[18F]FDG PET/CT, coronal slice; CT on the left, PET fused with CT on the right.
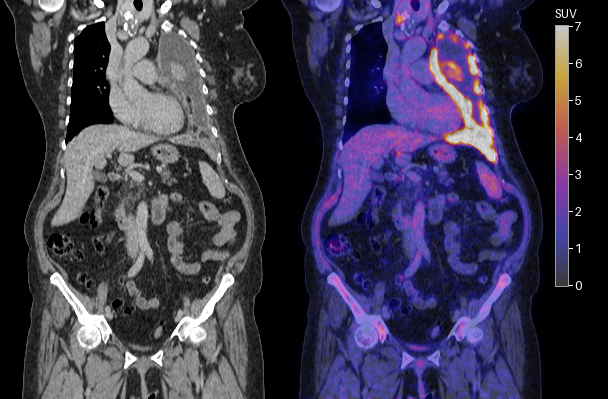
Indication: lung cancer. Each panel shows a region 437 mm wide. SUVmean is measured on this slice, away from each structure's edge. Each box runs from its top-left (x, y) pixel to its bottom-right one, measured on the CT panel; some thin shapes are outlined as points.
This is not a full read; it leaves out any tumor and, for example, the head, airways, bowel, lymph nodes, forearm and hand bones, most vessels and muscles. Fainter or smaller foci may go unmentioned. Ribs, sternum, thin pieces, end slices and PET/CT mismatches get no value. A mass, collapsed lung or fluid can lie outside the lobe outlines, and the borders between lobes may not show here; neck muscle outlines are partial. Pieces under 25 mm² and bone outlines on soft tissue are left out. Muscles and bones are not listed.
The plane lies in the middle of the trunk.
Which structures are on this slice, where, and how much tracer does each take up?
Urinary bladder at (131, 345) to (150, 349). Gallbladder: (93, 172) to (104, 181). The liver is at outline (90, 126) (126, 127) (130, 131) (135, 131) (142, 135) (151, 135) (159, 139) (132, 153) (132, 162) (125, 166) (119, 164) (119, 152) (116, 149) (105, 153) (104, 160) (106, 164) (103, 168) (92, 167) (92, 190) (80, 208) (78, 216) (64, 224) (52, 226) (51, 219) (65, 196) (66, 146) (82, 129), SUVmean 2.1. The right lower lobe is at outline (93, 116) (111, 116) (111, 121) (109, 123) (93, 123) (92, 125) (83, 126) (72, 138) (65, 141) (68, 124) (75, 124), SUVmean 0.6, well below the liver. The right middle lobe is at (69, 81) to (111, 123), SUVmean 0.7, well below the liver. The right upper lobe is at (73, 22) to (109, 83), SUVmean 0.6, well below the liver. Pancreas (160, 165) to (174, 184) and (122, 191) to (130, 201) and (128, 180) to (137, 188): SUVmean 1.5, below the liver. The spleen is at (199, 161) to (224, 198), SUVmean 2.9, above the liver. The stomach is at (152, 144) to (178, 164), SUVmean 2.4; in or next to it: peak above SUV 7, the top of the scale. The left thyroid lobe is at (136, 0) to (152, 21), SUVmean 2.0, similar to the liver. Right thyroid lobe, (122, 0) to (135, 18), SUVmean 1.9, similar to the liver. Myocardium, outline (152, 92) (167, 92) (176, 97) (180, 103) (184, 112) (184, 126) (177, 134) (158, 134) (144, 125) (140, 109) (147, 114) (155, 126) (165, 131) (174, 131) (181, 125) (179, 111) (171, 99) (154, 98) (150, 95), SUVmean 1.9, similar to the liver. Right atrium (108, 88) to (140, 126): SUVmean 1.7, below the liver. Left ventricle, (140, 96) to (180, 130), SUVmean 2.3, similar to the liver. Right ventricle at (140, 118) to (142, 123). The aorta is at (122, 37) to (148, 100) and (136, 202) to (148, 248), SUVmean 1.7, below the liver. Left common iliac artery at (145, 247) to (151, 259). The left external iliac artery is at (177, 309) to (182, 316). The right iliac artery is at (127, 249) to (144, 276), SUVmean 1.6, below the liver. Right external iliac artery: (105, 305) to (109, 312). Left external iliac or femoral vein: (174, 315) to (181, 321). Right external iliac vein: (105, 311) to (112, 319). Inferior vena cava: (126, 214) to (137, 252). The portal and splenic vein is at (126, 169) to (143, 181) and (105, 152) to (111, 158) and (155, 167) to (161, 171), SUVmean 1.8, similar to the liver. Pulmonary artery, (132, 60) to (156, 83), SUVmean 1.6, below the liver.
Increased uptake in the chest, left of the midline covers (151, 47) to (218, 162) (peak above SUV 7, the top of the scale). Increased uptake in the chest, left of the midline covers (188, 52) to (203, 95) (peak above SUV 7, the top of the scale). Focal uptake in the chest, left of the midline, at (158, 34) to (166, 38): peak SUV 6.1 in this picture. Focal uptake in the lower neck or upper chest, near the midline, at (118, 13) to (127, 23): peak SUV 6.0 in this picture. A focus of increased uptake lies in the chest, left of the midline, next to a left rib, at (186, 41) to (192, 48); peak SUV 5.8 in this picture. A focus of increased uptake lies in the chest, left of the midline, next to a left rib, at (171, 34) to (181, 42); peak SUV 4.7 in this picture.